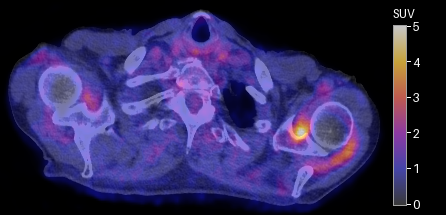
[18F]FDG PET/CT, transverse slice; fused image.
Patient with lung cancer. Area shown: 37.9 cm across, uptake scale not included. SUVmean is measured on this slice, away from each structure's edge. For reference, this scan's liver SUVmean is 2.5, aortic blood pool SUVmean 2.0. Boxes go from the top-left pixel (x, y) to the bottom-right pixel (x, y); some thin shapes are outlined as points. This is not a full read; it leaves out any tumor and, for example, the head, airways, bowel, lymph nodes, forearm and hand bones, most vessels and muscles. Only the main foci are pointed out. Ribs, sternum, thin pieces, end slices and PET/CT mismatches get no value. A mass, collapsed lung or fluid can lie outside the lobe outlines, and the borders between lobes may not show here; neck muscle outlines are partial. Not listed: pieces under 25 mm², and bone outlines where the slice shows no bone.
The slice passes through the thoracic inlet.
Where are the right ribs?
At (128, 71) to (170, 86) and outline (169, 89) (171, 90) (169, 96) (143, 111) (129, 113) (123, 108) (124, 105) (140, 102) and (146, 120) to (157, 127).
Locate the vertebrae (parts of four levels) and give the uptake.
At (180, 58) to (198, 62) and (176, 62) to (212, 88) and outline (201, 92) (208, 94) (213, 112) (196, 128) (186, 151) (188, 131) (182, 117) (171, 108) (159, 107) (181, 93) (185, 106) (195, 114) (203, 104) and (160, 119) to (172, 128) and (212, 128) to (223, 141); mean SUV 1.4.
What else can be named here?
Left ribs: (245, 86) to (267, 102) and (213, 87) to (219, 95) and (254, 120) to (271, 131) and (224, 128) to (247, 149)
Left clavicle: (256, 60) to (272, 94); mean SUV 0.9
Right lobe of the thyroid: (172, 33) to (183, 50)
Right humerus: (38, 64) to (82, 110); mean SUV 0.7
Right clavicle: (124, 48) to (144, 74); mean SUV 0.8
Upper lobe of the left lung: (227, 91) to (252, 124) and (233, 86) to (239, 92)
Left lobe of the thyroid: (215, 38) to (226, 51)
Left paraspinal muscles: (194, 127) to (219, 160); mean SUV 1.3
Right scapula: outline (105, 96) (115, 110) (114, 119) (102, 133) (91, 139) (91, 174) (84, 176) (85, 163) (75, 143) (73, 128) (55, 123) (52, 113) (56, 109) (66, 110) (81, 101) (90, 110) (97, 110); mean SUV 1.0
Right paraspinal muscles: (155, 114) to (185, 156); mean SUV 1.1
Left humerus: (309, 101) to (353, 150); mean SUV 0.7
Left scapula: (273, 115) to (328, 157) and (293, 164) to (312, 196); mean SUV 1.3
There is a focus of increased uptake at the level of the lower neck or upper chest, 11 cm left of the midline, next to the left scapula and the left humerus (peak above the display maximum of SUV 5), at (295, 123) to (307, 137).